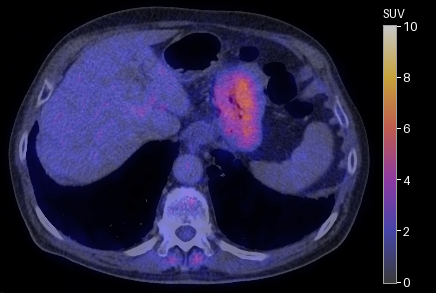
FDG PET/CT, axial slice; PET fused with CT.
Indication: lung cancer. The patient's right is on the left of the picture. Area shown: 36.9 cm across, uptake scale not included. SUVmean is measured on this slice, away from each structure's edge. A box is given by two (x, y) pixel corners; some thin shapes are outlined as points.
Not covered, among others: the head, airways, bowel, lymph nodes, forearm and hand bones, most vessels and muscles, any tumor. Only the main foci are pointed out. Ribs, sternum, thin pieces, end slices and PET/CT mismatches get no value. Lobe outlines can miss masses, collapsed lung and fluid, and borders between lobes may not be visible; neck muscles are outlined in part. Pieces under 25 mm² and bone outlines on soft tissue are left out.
Lower chest and upper abdomen.
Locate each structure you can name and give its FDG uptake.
[{"structure": "liver", "location": "(38, 29)-(191, 182)", "uptake": "SUVmean 1.8"}, {"structure": "left lower lobe", "location": "(207, 150)-(334, 249)", "uptake": "SUVmean 0.3"}, {"structure": "right lower lobe", "location": "(27, 124)-(177, 248)", "uptake": "SUVmean 0.3"}, {"structure": "spleen", "location": "(250, 123)-(332, 192)", "uptake": "SUVmean 1.3"}, {"structure": "stomach", "location": "(162, 30)-(266, 149)", "uptake": "SUVmean 2.7; in or next to it: peak SUV 6.1 in this picture"}, {"structure": "aorta", "location": "(173, 153)-(203, 183)", "uptake": "SUVmean 1.8"}, {"structure": "inferior vena cava", "location": "(141, 127)-(166, 140)"}, {"structure": "left deep back muscles", "location": "(190, 252)-(247, 271)", "uptake": "SUVmean 1.6"}, {"structure": "right deep back muscles", "location": "(130, 250)-(180, 269)", "uptake": "SUVmean 1.9"}, {"structure": "vertebra", "location": "(158, 189)-(212, 256)", "uptake": "SUVmean 1.9"}, {"structure": "right ribs", "location": "(36, 80)-(50, 106) and (19, 135)-(26, 160) and (36, 207)-(61, 239) and (127, 229)-(161, 254)"}, {"structure": "left ribs", "location": "(335, 103)-(348, 126) and (349, 150)-(355, 174) and (315, 213)-(335, 240) and (208, 229)-(212, 237) and outline (218, 241) (223, 241) (244, 252) (261, 253) (264, 256) (261, 259) (240, 257) (221, 248)"}]